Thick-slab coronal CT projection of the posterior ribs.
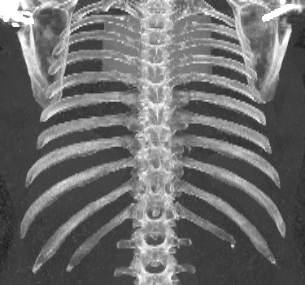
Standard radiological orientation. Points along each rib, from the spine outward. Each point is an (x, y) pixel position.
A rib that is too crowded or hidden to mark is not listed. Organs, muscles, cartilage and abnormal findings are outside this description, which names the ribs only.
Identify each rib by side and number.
Left rib 1: (207, 5)
Right rib 2: (87, 9)
Left rib 2: (228, 19)
Right rib 3: (127, 24) (107, 18) (86, 20)
Left rib 3: (185, 29) (206, 27) (227, 31)
Right rib 4: (126, 40) (106, 34) (85, 35)
Left rib 4: (184, 44) (205, 42) (226, 45)
Right rib 5: (125, 57) (104, 54) (83, 55)
Left rib 5: (183, 60) (204, 58) (225, 62)
Right rib 6: (125, 77) (104, 75) (83, 77)
Left rib 6: (183, 77) (204, 77) (225, 82)
Right rib 7: (126, 97) (105, 97) (84, 99)
Left rib 7: (184, 96) (205, 97) (226, 102)
Right rib 8: (126, 119) (106, 121) (85, 124)
Left rib 8: (185, 116) (205, 121) (226, 127)
Right rib 9: (126, 142) (106, 143) (85, 149)
Left rib 9: (185, 139) (206, 143) (226, 149)
Right rib 10: (126, 162) (105, 169) (84, 177)
Left rib 10: (185, 161) (205, 167) (226, 176)
Right rib 11: (126, 187) (105, 201) (83, 214)
Left rib 11: (184, 186) (205, 196) (225, 208)
Right rib 12: (125, 214) (104, 230) (83, 249)
Left rib 12: (183, 212) (204, 224) (225, 236)